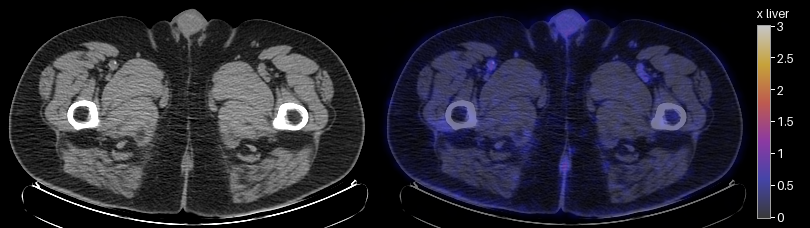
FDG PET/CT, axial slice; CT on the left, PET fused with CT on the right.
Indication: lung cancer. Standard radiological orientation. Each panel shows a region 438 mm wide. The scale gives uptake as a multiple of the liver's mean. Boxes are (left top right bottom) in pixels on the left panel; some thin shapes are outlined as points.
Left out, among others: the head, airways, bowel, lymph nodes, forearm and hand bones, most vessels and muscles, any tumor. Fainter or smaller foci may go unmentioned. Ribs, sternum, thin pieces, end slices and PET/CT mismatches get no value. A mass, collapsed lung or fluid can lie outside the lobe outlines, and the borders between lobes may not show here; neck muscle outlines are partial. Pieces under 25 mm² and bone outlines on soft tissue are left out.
Upper thighs.
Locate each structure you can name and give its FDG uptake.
[{"structure": "left gluteus maximus", "location": "(233 149 310 198)", "uptake": "mean uptake 0.2 times the liver's"}, {"structure": "right gluteus maximus", "location": "(61 145 138 192)", "uptake": "mean uptake 0.2 times the liver's"}, {"structure": "left femur", "location": "(273 103 307 129)", "uptake": "mean uptake 0.3 times the liver's"}, {"structure": "right femur", "location": "(67 100 99 128)", "uptake": "mean uptake 0.3 times the liver's"}]